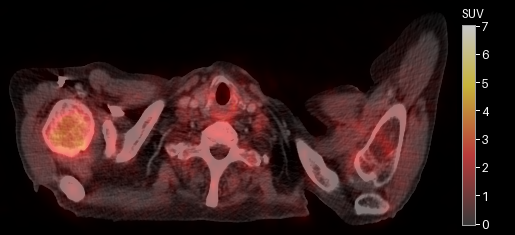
18F-FDG PET/CT, transverse slice; fused image.
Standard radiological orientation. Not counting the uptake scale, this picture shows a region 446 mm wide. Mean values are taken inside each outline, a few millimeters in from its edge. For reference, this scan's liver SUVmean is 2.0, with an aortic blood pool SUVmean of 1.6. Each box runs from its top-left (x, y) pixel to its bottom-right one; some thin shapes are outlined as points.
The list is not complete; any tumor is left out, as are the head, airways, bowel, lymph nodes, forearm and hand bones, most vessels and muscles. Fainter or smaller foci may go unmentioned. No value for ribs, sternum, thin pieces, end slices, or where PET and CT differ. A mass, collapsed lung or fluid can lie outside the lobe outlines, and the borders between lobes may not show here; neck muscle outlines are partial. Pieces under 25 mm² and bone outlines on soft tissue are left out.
The slice passes through the thoracic inlet.
[{"structure": "left thyroid lobe", "location": "(241, 98) to (248, 108)"}, {"structure": "right thyroid lobe", "location": "(195, 91) to (204, 105)"}, {"structure": "left deep back muscles", "location": "(222, 165) to (251, 198)", "uptake": "SUVmean 1.0"}, {"structure": "right deep back muscles", "location": "(179, 160) to (208, 193)", "uptake": "SUVmean 0.8"}, {"structure": "left clavicle", "location": "(296, 139) to (341, 191)", "uptake": "SUVmean 0.7"}, {"structure": "right clavicle", "location": "outline (158, 100) (163, 101) (163, 106) (135, 153) (126, 160) (114, 161) (125, 134)", "uptake": "SUVmean 1.1"}, {"structure": "left humerus", "location": "(353, 103) to (405, 188)", "uptake": "SUVmean 1.3"}, {"structure": "right humerus", "location": "(42, 99) to (94, 157)", "uptake": "SUVmean 2.8"}, {"structure": "left scapula", "location": "(355, 189) to (387, 214)", "uptake": "SUVmean 0.3"}, {"structure": "right scapula", "location": "(76, 121) to (120, 162) and (59, 176) to (83, 201)", "uptake": "SUVmean 1.2"}, {"structure": "vertebrae (parts of two levels)", "location": "(202, 122) to (237, 144) and outline (204, 137) (214, 143) (208, 146) (208, 150) (215, 160) (226, 158) (230, 151) (227, 145) (232, 142) (236, 148) (254, 151) (260, 159) (257, 165) (249, 165) (241, 159) (226, 165) (218, 175) (217, 204) (214, 207) (207, 205) (212, 172) (206, 160) (197, 154) (188, 159) (178, 158) (182, 146) (200, 145)", "uptake": "SUVmean 1.7"}, {"structure": "right rib", "location": "(167, 143) to (185, 154)"}, {"structure": "left rib", "location": "(264, 155) to (268, 161)"}]